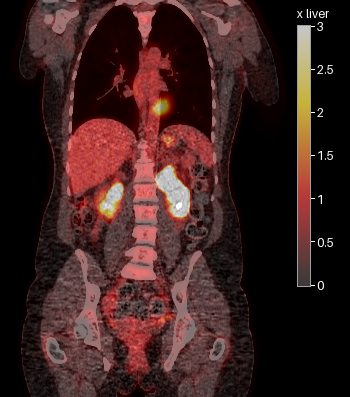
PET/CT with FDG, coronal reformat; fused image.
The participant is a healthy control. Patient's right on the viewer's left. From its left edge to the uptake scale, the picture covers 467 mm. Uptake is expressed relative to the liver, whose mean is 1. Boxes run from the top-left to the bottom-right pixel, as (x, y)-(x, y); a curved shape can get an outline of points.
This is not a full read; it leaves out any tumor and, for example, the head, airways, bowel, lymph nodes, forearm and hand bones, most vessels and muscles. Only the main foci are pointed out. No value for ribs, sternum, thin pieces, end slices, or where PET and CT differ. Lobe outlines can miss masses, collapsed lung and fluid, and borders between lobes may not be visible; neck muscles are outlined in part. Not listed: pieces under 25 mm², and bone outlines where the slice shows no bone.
The plane lies in the middle of the trunk.
[{"structure": "left adrenal gland", "location": "(160, 148)-(164, 154)"}, {"structure": "right adrenal gland", "location": "(125, 149)-(131, 160)"}, {"structure": "left kidney", "location": "(162, 158)-(177, 166)"}, {"structure": "right kidney", "location": "(94, 186)-(109, 213)", "uptake": "mean uptake 1.8 times the liver's"}, {"structure": "liver", "location": "(69, 120)-(133, 198)", "uptake": "here 1.0 times the whole liver's mean"}, {"structure": "left lower lobe", "location": "(158, 84)-(211, 140)", "uptake": "mean uptake 0.3 times the liver's"}, {"structure": "right lower lobe", "location": "(71, 84)-(137, 135) and outline (135, 59) (137, 59) (138, 63) (137, 69) (133, 76) (133, 81) (131, 82) (131, 88) (129, 88) (129, 86) (126, 84) (130, 76) (132, 75) (132, 72) (134, 71) (132, 60)", "uptake": "mean uptake 0.2 times the liver's"}, {"structure": "right middle lobe", "location": "(74, 76)-(112, 91)"}, {"structure": "left upper lobe", "location": "(148, 6)-(210, 93)", "uptake": "mean uptake 0.2 times the liver's"}, {"structure": "right upper lobe", "location": "(75, 6)-(140, 81)", "uptake": "mean uptake 0.2 times the liver's"}, {"structure": "pancreas", "location": "(181, 158)-(189, 166)"}, {"structure": "spleen", "location": "(166, 126)-(211, 167)", "uptake": "mean uptake 0.8 times the liver's"}, {"structure": "stomach", "location": "(162, 136)-(178, 148)"}, {"structure": "left atrium", "location": "(139, 81)-(150, 91)"}, {"structure": "aorta", "location": "(146, 48)-(161, 156)", "uptake": "mean uptake 1.0 times the liver's"}, {"structure": "pulmonary artery", "location": "(159, 59)-(169, 66)"}, {"structure": "left gluteus maximus", "location": "(194, 366)-(217, 396) and (215, 299)-(228, 334)", "uptake": "mean uptake 0.2 times the liver's"}, {"structure": "right gluteus maximus", "location": "(55, 366)-(75, 396) and (41, 305)-(52, 334)", "uptake": "mean uptake 0.2 times the liver's"}, {"structure": "left gluteus medius", "location": "(189, 258)-(216, 333)", "uptake": "mean uptake 0.2 times the liver's"}, {"structure": "right gluteus medius", "location": "(46, 255)-(79, 334)", "uptake": "mean uptake 0.2 times the liver's"}, {"structure": "left gluteus minimus", "location": "(200, 324)-(205, 332) and (194, 313)-(199, 321)"}, {"structure": "right gluteus minimus", "location": "outline (81, 293) (83, 293) (84, 297) (83, 305) (66, 329) (69, 318) (71, 317) (72, 313) (76, 311) (78, 299)"}, {"structure": "left psoas", "location": "(157, 185)-(178, 266)", "uptake": "mean uptake 0.2 times the liver's"}, {"structure": "left iliopsoas", "location": "(174, 256)-(188, 279)"}, {"structure": "right psoas", "location": "(104, 185)-(133, 269)", "uptake": "mean uptake 0.2 times the liver's"}, {"structure": "right iliopsoas", "location": "(86, 255)-(103, 283)", "uptake": "mean uptake 0.2 times the liver's"}, {"structure": "left ilium, acetabulum and ischium", "location": "outline (198, 251) (201, 254) (193, 265) (185, 289) (186, 310) (193, 319) (195, 330) (188, 342) (176, 353) (169, 370) (165, 370) (163, 368) (163, 360) (170, 354) (172, 349) (173, 330) (177, 317) (177, 308) (172, 298) (172, 290) (175, 284) (184, 279) (192, 256) (194, 252)", "uptake": "mean uptake 0.4 times the liver's"}, {"structure": "right ilium and acetabulum", "location": "(74, 249)-(100, 349)", "uptake": "mean uptake 0.4 times the liver's"}, {"structure": "right inferior pubic (ischiopubic) ramus and ischium", "location": "(102, 357)-(109, 370)"}, {"structure": "sacrum", "location": "(121, 262)-(154, 279)", "uptake": "mean uptake 0.8 times the liver's"}, {"structure": "right clavicle", "location": "(63, 0)-(75, 2)"}, {"structure": "left femur", "location": "(209, 338)-(223, 359)", "uptake": "mean uptake 0.1 times the liver's"}, {"structure": "right femur", "location": "(46, 337)-(65, 362) and (73, 325)-(84, 339)", "uptake": "mean uptake 0.1 times the liver's"}, {"structure": "right humerus", "location": "(44, 13)-(53, 24)"}, {"structure": "left scapula", "location": "outline (204, 13) (212, 13) (213, 15) (218, 16) (224, 23) (229, 22) (229, 30) (227, 33) (219, 34) (217, 23) and (224, 0)-(237, 6)", "uptake": "mean uptake 0.4 times the liver's"}, {"structure": "right scapula", "location": "(52, 7)-(77, 33) and (43, 0)-(57, 3)", "uptake": "mean uptake 0.4 times the liver's"}, {"structure": "vertebrae (parts of 9 levels)", "location": "(123, 0)-(140, 3) and (145, 0)-(162, 3) and (137, 12)-(151, 27) and (139, 28)-(150, 36) and (139, 146)-(145, 147) and (138, 158)-(148, 162) and (135, 164)-(154, 181) and (133, 185)-(157, 201) and (134, 205)-(157, 222) and (133, 226)-(155, 244) and (125, 246)-(156, 264)", "uptake": "mean uptake 0.9 times the liver's"}, {"structure": "right ribs", "location": "(115, 0)-(122, 5) and (88, 25)-(95, 34) and (77, 53)-(80, 61) and (73, 72)-(75, 80) and (69, 92)-(73, 100) and (69, 107)-(72, 115) and (69, 122)-(71, 131) and (68, 139)-(70, 150) and (66, 163)-(68, 173) and (67, 188)-(68, 194)"}, {"structure": "left ribs", "location": "(168, 0)-(193, 21) and (203, 38)-(207, 46) and (208, 59)-(211, 66) and (210, 81)-(214, 90) and (212, 101)-(214, 107) and (212, 117)-(214, 126) and (212, 133)-(214, 141) and (213, 152)-(215, 162) and (215, 176)-(217, 184)"}]
Increased uptake in or close to the right kidney lies at (99, 183)-(122, 214); peak above 3 times the liver's mean, the top of the scale.
There is increased uptake at (155, 166)-(189, 216) (peak above 3 times the liver's mean, the top of the scale).